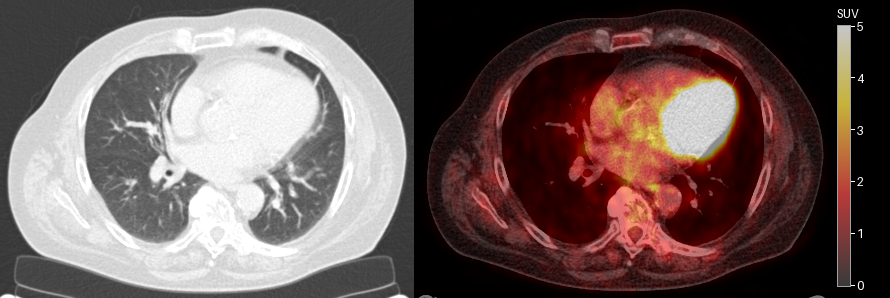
[18F]FDG PET/CT, axial view (lung window); CT on the left, PET fused with CT on the right.
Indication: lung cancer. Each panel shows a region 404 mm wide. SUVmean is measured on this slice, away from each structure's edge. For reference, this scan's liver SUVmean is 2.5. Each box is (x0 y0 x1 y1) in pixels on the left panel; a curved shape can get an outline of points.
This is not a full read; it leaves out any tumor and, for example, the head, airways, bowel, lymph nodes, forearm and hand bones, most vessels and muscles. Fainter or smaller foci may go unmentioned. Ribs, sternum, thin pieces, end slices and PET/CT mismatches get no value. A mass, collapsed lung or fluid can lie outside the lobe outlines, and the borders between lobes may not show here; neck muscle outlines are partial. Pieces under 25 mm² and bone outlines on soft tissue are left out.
Thoracic level.
Lower lobe of the left lung, (248 131 344 244), mean SUV 0.7, well below the liver. Lower lobe of the right lung (87 154 206 243): mean SUV 0.7, well below the liver. Middle lobe of the right lung (85 54 198 161): mean SUV 0.7, well below the liver. Upper lobe of the left lung, outline 287,50 320,68 343,111 344,130 331,133 301,153 288,153 315,121 319,96 315,84 285,61 and (259 47 278 55), mean SUV 1.0, below the liver. The heart muscle is at outline 285,78 306,79 314,85 318,96 317,112 309,129 294,146 268,157 261,148 281,141 298,126 307,109 307,94 298,86 285,87 253,123 242,113 242,107, above the display maximum of SUV 5. Left atrium (185 136 257 180): mean SUV 2.3, similar to the liver. The right atrium is at (170 81 204 133), mean SUV 2.3, similar to the liver. Left ventricle (239 87 306 149): above the display maximum of SUV 5. Right ventricle (207 62 286 107): mean SUV 1.6, below the liver. Aorta, (199 104 235 133) and (236 184 263 212), mean SUV 2.1, below the liver. The left paraspinal muscles are at (221 250 269 269), mean SUV 0.8. Right paraspinal muscles (164 248 206 267): mean SUV 0.9. Right scapula at outline 58,189 68,196 88,227 82,225 72,212 57,200 54,192. Sternum at (190 32 231 50). Vertebrae (parts of two levels), (190 187 247 252) and (204 244 224 257), mean SUV 2.1. The right ribs are at (79 90 92 127) and (77 159 90 195) and outline 195,221 200,229 198,234 184,247 169,251 168,247 186,236 and (108 222 138 249). Left ribs at (305 51 323 66) and (344 96 354 132) and outline 350,164 350,177 346,192 330,217 331,202 335,197 342,174 and outline 238,224 255,241 271,247 286,248 292,252 268,255 250,250 235,231.